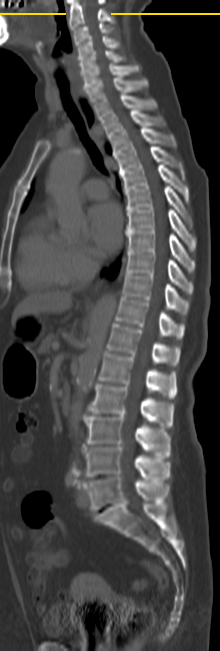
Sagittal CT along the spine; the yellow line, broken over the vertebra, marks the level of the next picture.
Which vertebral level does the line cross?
The line crosses the C2 vertebral body.
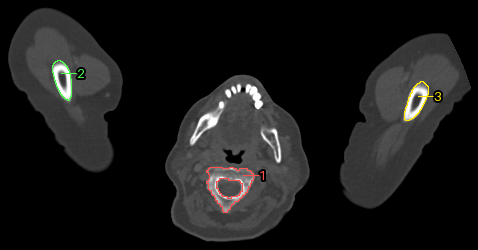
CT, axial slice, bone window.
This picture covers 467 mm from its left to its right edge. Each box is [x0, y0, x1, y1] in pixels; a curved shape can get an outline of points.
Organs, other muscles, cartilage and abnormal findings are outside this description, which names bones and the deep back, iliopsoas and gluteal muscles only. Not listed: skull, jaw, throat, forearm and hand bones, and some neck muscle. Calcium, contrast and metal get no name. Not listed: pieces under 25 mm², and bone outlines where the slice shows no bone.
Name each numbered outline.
1: C2 vertebra
2: right humerus
3: left humerus